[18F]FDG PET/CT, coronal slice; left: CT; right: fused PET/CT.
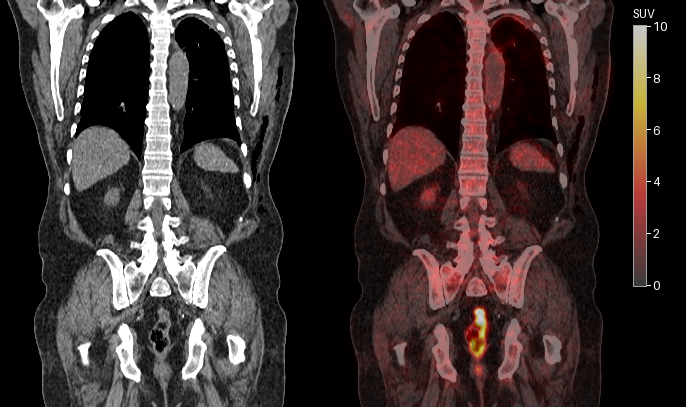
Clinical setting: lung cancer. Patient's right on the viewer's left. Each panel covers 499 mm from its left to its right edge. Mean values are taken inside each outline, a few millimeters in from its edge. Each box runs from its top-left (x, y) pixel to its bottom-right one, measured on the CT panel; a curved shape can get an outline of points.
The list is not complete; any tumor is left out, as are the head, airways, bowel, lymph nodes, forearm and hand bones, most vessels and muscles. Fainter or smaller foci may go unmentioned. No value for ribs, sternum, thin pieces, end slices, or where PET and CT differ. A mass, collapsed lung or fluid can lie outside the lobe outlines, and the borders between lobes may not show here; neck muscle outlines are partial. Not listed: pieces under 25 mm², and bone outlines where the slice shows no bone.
The plane lies in the back part of the trunk.
The right kidney is at (104, 188) to (118, 203), mean SUV 2.9. Liver (72, 128) to (128, 190): mean SUV 2.1. Lower lobe of the left lung (180, 62) to (239, 151): mean SUV 0.4. The lower lobe of the right lung is at (76, 73) to (148, 157), mean SUV 0.4. The upper lobe of the left lung is at (175, 19) to (228, 78), mean SUV 0.6. The upper lobe of the right lung is at (85, 13) to (148, 87), mean SUV 0.4. Spleen (193, 144) to (237, 172): mean SUV 2.1. Aorta (169, 53) to (187, 110): mean SUV 1.5. Left gluteus maximus at (232, 383) to (245, 406) and (252, 336) to (259, 361). The right gluteus maximus is at (59, 308) to (71, 363) and (80, 383) to (97, 406), mean SUV 0.7. Left gluteus medius, (210, 255) to (254, 333), mean SUV 0.7. Right gluteus medius, (68, 257) to (109, 333), mean SUV 0.8. Left psoas muscle at (174, 186) to (185, 209). Right psoas muscle, (127, 186) to (140, 220), mean SUV 1.1. Left iliac bone (192, 246) to (224, 307): mean SUV 1.9. The left pelvic bone is at (182, 319) to (205, 378), mean SUV 1.5. The right iliac bone is at (97, 249) to (128, 308), mean SUV 2.1. Right pelvic bone, (116, 324) to (139, 382), mean SUV 1.6. Sacrum (168, 261) to (195, 301) and (124, 263) to (151, 303) and (150, 278) to (170, 295): mean SUV 2.2. Left clavicle at (215, 0) to (226, 3). The right clavicle is at (86, 0) to (98, 7). The left femur is at (227, 334) to (244, 365), mean SUV 0.7. The right femur is at (79, 343) to (88, 363). Left humerus, (249, 0) to (272, 14), mean SUV 0.7. The right humerus is at (37, 0) to (64, 22), mean SUV 0.5. Left scapula, outline (231, 0) (240, 4) (241, 2) (248, 2) (250, 7) (261, 15) (256, 26) (256, 33) (260, 43) (261, 74) (258, 83) (259, 97) (254, 115) (250, 113) (254, 91) (250, 36) (241, 17) (231, 12) (229, 8), mean SUV 1.1. Right scapula outline (76, 4) (80, 4) (82, 14) (79, 18) (70, 20) (65, 26) (59, 54) (57, 89) (61, 99) (62, 117) (58, 119) (51, 91) (49, 23) (57, 19) (65, 8) (73, 8): mean SUV 0.9. Vertebrae (parts of 17 levels), (138, 0) to (157, 14) and (167, 0) to (185, 8) and (161, 11) to (166, 14) and (150, 13) to (171, 27) and (151, 30) to (168, 40) and (152, 41) to (168, 53) and (150, 53) to (167, 65) and (149, 66) to (166, 78) and (149, 79) to (166, 93) and (146, 94) to (168, 106) and (145, 107) to (170, 121) and (145, 122) to (170, 138) and (145, 139) to (170, 155) and (141, 156) to (171, 173) and (143, 176) to (170, 194) and (144, 197) to (151, 207) and (164, 197) to (170, 209) and (162, 214) to (181, 237) and (136, 216) to (153, 232) and (162, 231) to (187, 254) and (130, 233) to (156, 256) and (138, 249) to (156, 265) and (163, 249) to (190, 265), mean SUV 2.3. Right ribs: (126, 0) to (137, 5) and (143, 13) to (150, 20) and (102, 15) to (114, 23) and (92, 30) to (97, 38) and (86, 43) to (92, 50) and (82, 54) to (87, 65) and (80, 69) to (85, 80) and (77, 86) to (82, 97) and (75, 103) to (79, 113) and (71, 124) to (76, 136) and (68, 148) to (70, 162) and (65, 182) to (68, 192). Left ribs at (188, 0) to (191, 3) and (172, 9) to (212, 18) and (216, 24) to (223, 31) and (224, 38) to (229, 44) and (228, 51) to (234, 57) and (230, 62) to (236, 72) and (232, 79) to (237, 89) and (235, 96) to (238, 108) and (235, 116) to (240, 130) and (241, 144) to (246, 155) and (244, 173) to (249, 187).
There is also increased uptake at (160, 368) to (163, 370) (SUV up to 5.0 here), outside the named organs. Uptake is also increased at (153, 308) to (170, 357) (peak above the display maximum of SUV 10).